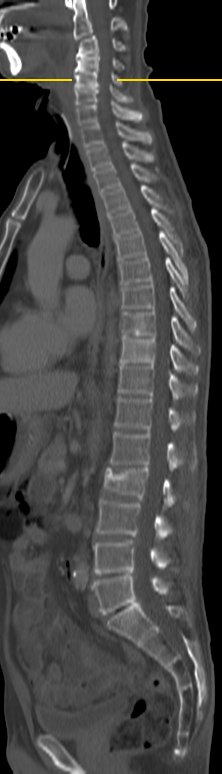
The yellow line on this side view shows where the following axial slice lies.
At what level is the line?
Level: C5.
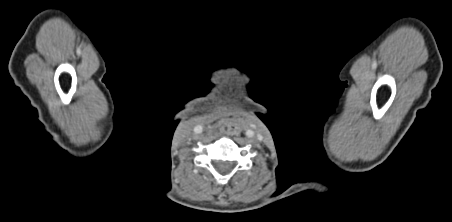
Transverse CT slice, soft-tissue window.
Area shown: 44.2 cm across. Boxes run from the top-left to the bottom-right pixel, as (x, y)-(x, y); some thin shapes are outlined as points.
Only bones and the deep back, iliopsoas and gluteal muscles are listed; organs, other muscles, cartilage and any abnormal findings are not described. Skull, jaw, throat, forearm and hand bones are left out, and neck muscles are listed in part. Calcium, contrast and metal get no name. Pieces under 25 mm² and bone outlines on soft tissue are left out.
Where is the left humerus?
At (370, 74)-(395, 119).
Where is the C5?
At (194, 138)-(255, 183).
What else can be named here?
Right humerus: (54, 62)-(76, 104)